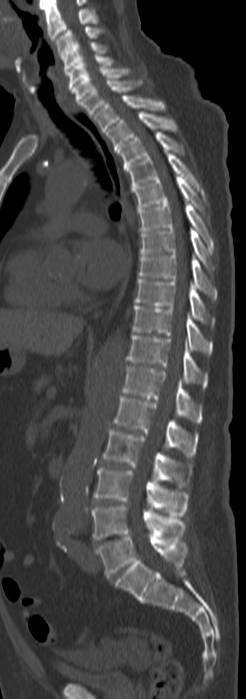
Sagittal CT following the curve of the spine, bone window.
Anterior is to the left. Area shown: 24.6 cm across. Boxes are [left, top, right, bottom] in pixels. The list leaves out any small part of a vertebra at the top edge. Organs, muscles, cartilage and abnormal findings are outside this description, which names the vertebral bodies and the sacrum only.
The C2 vertebra is at [45, 0, 65, 38] (cut by the top edge). C3: [58, 34, 76, 52]. The C4 vertebra is at [63, 48, 80, 65]. C5 at [68, 65, 85, 82]. C6 at [74, 80, 91, 97]. The C7 vertebra is at [81, 94, 101, 112]. T1 at [96, 107, 116, 127]. The T2 vertebra is at [107, 123, 130, 144]. T3 at [119, 141, 144, 163]. T4: [129, 160, 155, 182]. The T5 vertebra is at [136, 183, 163, 206]. T6 at [140, 205, 171, 230]. The T7 vertebra is at [143, 231, 175, 254]. T8: [142, 258, 176, 278]. T9: [139, 282, 175, 305]. T10 at [134, 309, 171, 332]. T11: [131, 336, 171, 362]. T12 at [125, 367, 163, 395]. L1 at [116, 399, 155, 428]. L2: [105, 432, 142, 463]. The L3 vertebra is at [95, 471, 132, 498]. L4 at [93, 507, 127, 537]. The L5 vertebra is at [100, 538, 134, 572]. Sacrum and coccyx: [114, 558, 219, 680].